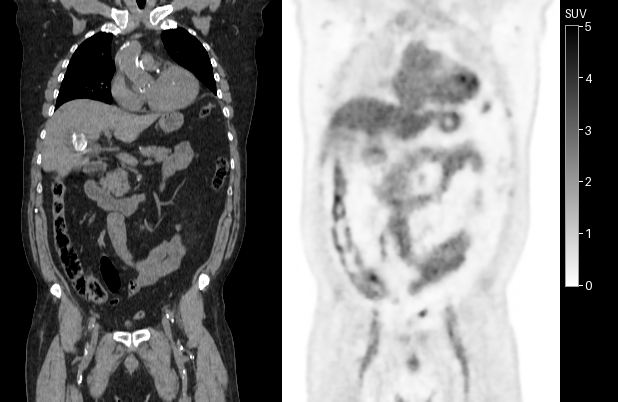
PET/CT with FDG, coronal view; left: CT; right: PET, darker meaning more uptake.
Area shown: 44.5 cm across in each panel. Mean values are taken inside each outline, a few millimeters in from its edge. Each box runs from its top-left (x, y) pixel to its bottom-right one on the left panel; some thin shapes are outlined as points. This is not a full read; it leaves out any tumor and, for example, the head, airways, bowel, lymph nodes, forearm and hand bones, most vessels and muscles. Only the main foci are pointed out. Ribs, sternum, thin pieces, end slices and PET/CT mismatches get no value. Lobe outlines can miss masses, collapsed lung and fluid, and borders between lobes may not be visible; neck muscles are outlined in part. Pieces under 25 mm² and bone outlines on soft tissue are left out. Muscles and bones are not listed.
The plane lies in the middle of the trunk.
Gallbladder: (63, 135) to (71, 148). Liver (42, 98) to (159, 175): SUVmean 2.3. Right middle lobe (56, 70) to (113, 104): SUVmean 0.8. The left upper lobe is at (162, 28) to (215, 94), SUVmean 0.7. Right upper lobe (66, 33) to (113, 71): SUVmean 0.7. The pancreas is at (104, 165) to (128, 196) and (138, 147) to (170, 162), SUVmean 1.9. The stomach is at (159, 111) to (183, 132), SUVmean 2.2. Left thyroid lobe at (139, 0) to (153, 17). The right thyroid lobe is at (124, 0) to (139, 15), SUVmean 1.0. Myocardium, outline (171, 65) (184, 68) (193, 75) (198, 84) (197, 96) (192, 103) (180, 110) (149, 110) (145, 98) (156, 107) (170, 107) (184, 102) (191, 92) (190, 81) (183, 74) (175, 71) (166, 74) (161, 80) (155, 80) (156, 75) (163, 68), SUVmean 1.7. Right atrium (111, 75) to (141, 110): SUVmean 2.4. The left ventricle is at (144, 72) to (190, 106), SUVmean 2.6. Aorta (117, 40) to (146, 87): SUVmean 2.2. Left external iliac or femoral artery: (164, 309) to (172, 322). The right external iliac or femoral artery is at (88, 318) to (94, 331). The left external iliac or femoral vein is at (162, 316) to (171, 341), SUVmean 1.9. Right femoral vein at (90, 325) to (98, 348). Portal and splenic vein (117, 153) to (137, 166) and (104, 130) to (109, 138) and (143, 160) to (151, 164): SUVmean 1.9. The pulmonary artery is at (140, 54) to (154, 69), SUVmean 2.4.